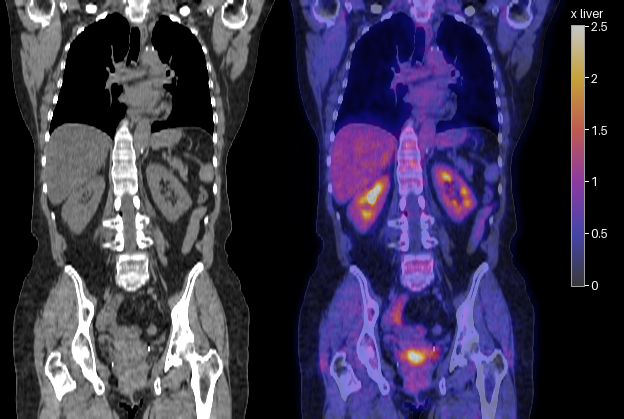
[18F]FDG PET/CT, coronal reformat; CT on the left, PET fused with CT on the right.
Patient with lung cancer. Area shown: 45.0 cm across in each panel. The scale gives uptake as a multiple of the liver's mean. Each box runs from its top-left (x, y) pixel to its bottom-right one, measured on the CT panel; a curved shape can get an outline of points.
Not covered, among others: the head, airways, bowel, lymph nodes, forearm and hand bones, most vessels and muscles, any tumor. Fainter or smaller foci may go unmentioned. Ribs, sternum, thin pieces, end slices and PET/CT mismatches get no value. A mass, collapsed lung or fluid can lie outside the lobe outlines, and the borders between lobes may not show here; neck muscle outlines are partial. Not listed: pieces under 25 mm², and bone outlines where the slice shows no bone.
The plane lies in the middle of the trunk.
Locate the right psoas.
At (105, 191) to (111, 215).
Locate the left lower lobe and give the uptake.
At (152, 91) to (213, 130); mean uptake 0.2 times the liver's.
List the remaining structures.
Right gluteus maximus: (36, 322) to (44, 346)
Left ilium and acetabulum: outline (197, 263) (201, 263) (202, 268) (193, 281) (187, 310) (188, 327) (193, 335) (193, 340) (191, 343) (183, 343) (177, 350) (181, 360) (180, 365) (170, 365) (165, 371) (164, 366) (173, 330) (172, 310) (182, 299) (190, 272); mean uptake 0.5 times the liver's
Spleen: (199, 166) to (213, 180)
Pancreas: (167, 156) to (187, 180); mean uptake 0.6 times the liver's
Stomach: (150, 128) to (180, 149); mean uptake 0.7 times the liver's
Left inferior pubic (ischiopubic) ramus: (153, 378) to (160, 393)
Right ilium, acetabulum and ischium: outline (65, 266) (70, 266) (71, 269) (74, 269) (80, 278) (83, 296) (86, 300) (89, 300) (92, 306) (93, 312) (87, 330) (94, 356) (95, 374) (102, 381) (103, 393) (96, 393) (92, 381) (85, 377) (81, 366) (74, 359) (72, 344) (79, 327) (79, 300) (73, 278) (67, 274); mean uptake 0.7 times the liver's
Left gluteus minimus: outline (191, 297) (193, 297) (195, 303) (196, 318) (201, 334) (207, 344) (204, 349) (198, 343) (197, 338) (194, 337) (194, 331) (189, 321) (188, 310); mean uptake 0.5 times the liver's
Left upper lobe: (152, 16) to (207, 96); mean uptake 0.2 times the liver's
Portal and splenic vein: (162, 153) to (166, 155)
Right ribs: (96, 13) to (105, 21) and (77, 28) to (83, 33) and (65, 44) to (69, 49) and (61, 63) to (64, 68) and (57, 78) to (61, 87) and (54, 97) to (57, 102) and (48, 113) to (52, 121) and (45, 131) to (48, 140) and (42, 156) to (44, 165) and (43, 184) to (46, 190) and (51, 213) to (53, 218)
Left ribs: (170, 16) to (179, 24) and (191, 28) to (196, 37) and (202, 47) to (205, 52) and (207, 63) to (210, 71) and (208, 81) to (212, 87) and (211, 97) to (214, 105) and (214, 113) to (217, 124) and (213, 134) to (216, 143) and (214, 156) to (216, 165) and (214, 184) to (216, 193) and (205, 216) to (207, 224)
Left gluteus medius: (196, 272) to (224, 346); mean uptake 0.5 times the liver's
Right kidney: (62, 175) to (104, 234); mean uptake 1.4 times the liver's
Right scapula: (42, 22) to (48, 27) and (60, 3) to (65, 12)
Right femur: (45, 353) to (75, 402); mean uptake 0.4 times the liver's
Liver: (46, 125) to (110, 202); here 1.0 times the whole liver's mean
Right iliacus: (84, 288) to (91, 299)
Left humerus: (222, 0) to (246, 27); mean uptake 0.3 times the liver's
Right upper lobe: (63, 13) to (129, 80); mean uptake 0.2 times the liver's
Sacrum: (121, 278) to (143, 290)
Left clavicle: (180, 6) to (188, 15)
Right gluteus medius: (43, 272) to (72, 352); mean uptake 0.6 times the liver's
Left kidney: (147, 163) to (190, 221); mean uptake 1.2 times the liver's
Pulmonary artery: (112, 72) to (142, 80) and (150, 66) to (162, 74)
Right adrenal gland: (102, 163) to (104, 168)
Right iliac vein: (105, 288) to (108, 293)
Right lower lobe: (50, 81) to (122, 130); mean uptake 0.3 times the liver's
Right gluteus minimus: outline (74, 310) (77, 324) (72, 335) (72, 340) (67, 349) (60, 349) (63, 338) (67, 334) (67, 331) (70, 330)
Right humerus: (28, 0) to (54, 24); mean uptake 0.3 times the liver's
Right clavicle: (87, 6) to (94, 12)
Left scapula: (208, 6) to (212, 15)
Left psoas: (158, 244) to (163, 262)
Vertebrae (parts of 10 levels): (123, 0) to (149, 8) and (128, 9) to (145, 21) and (116, 125) to (130, 137) and (113, 141) to (133, 155) and (112, 156) to (136, 174) and (113, 175) to (136, 193) and (114, 197) to (119, 208) and (134, 197) to (139, 205) and (103, 216) to (122, 230) and (136, 216) to (148, 227) and (137, 231) to (152, 246) and (103, 235) to (123, 249) and (117, 256) to (148, 280); mean uptake 0.9 times the liver's
Left femur: (176, 341) to (221, 418); mean uptake 0.4 times the liver's
Left iliacus: (171, 285) to (185, 305)
Left atrium: (125, 84) to (157, 108); mean uptake 0.8 times the liver's
Aorta: (134, 119) to (150, 152) and (141, 50) to (157, 62); mean uptake 0.8 times the liver's
Right middle lobe: (92, 78) to (105, 83)
On PET there is increased uptake at (158, 172) to (164, 180), in or next to the left kidney (peak above 2.5 times the liver's mean, the top of the scale). On PET there is increased uptake at (76, 184) to (95, 202) and (79, 213) to (84, 215), in or next to the right kidney (highest among them: peak above 2.5 times the liver's mean, the top of the scale).
There is also increased uptake at (123, 350) to (138, 362) (peak above 2.5 times the liver's mean, the top of the scale).